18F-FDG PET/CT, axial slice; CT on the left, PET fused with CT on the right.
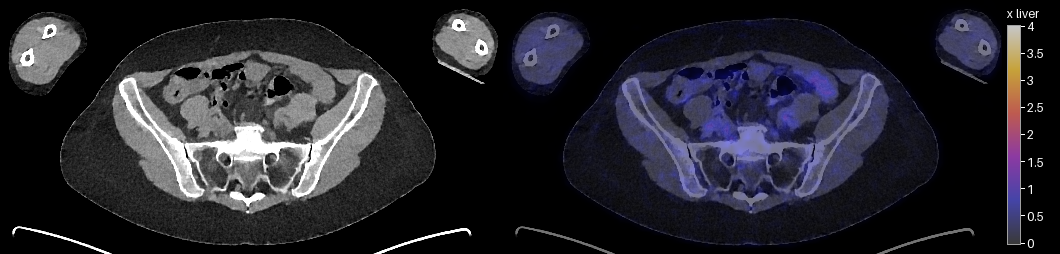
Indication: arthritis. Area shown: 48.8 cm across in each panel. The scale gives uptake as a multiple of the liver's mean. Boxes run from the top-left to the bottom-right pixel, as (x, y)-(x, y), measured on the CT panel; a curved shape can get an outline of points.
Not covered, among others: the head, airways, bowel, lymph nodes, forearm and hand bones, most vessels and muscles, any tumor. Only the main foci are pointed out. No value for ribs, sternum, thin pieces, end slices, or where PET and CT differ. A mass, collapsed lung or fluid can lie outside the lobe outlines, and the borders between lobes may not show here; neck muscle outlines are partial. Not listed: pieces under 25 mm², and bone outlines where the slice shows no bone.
The slice passes through the pelvis.
| Structure | Location | Uptake |
|---|---|---|
| right iliac artery | (210, 107)-(218, 114) | - |
| left iliac vein | (282, 118)-(297, 128) | - |
| right iliac vein | (201, 119)-(212, 131) | - |
| left deep back muscles | (261, 196)-(278, 206) | - |
| right deep back muscles | (211, 192)-(241, 208) | - |
| left gluteus maximus | outline (355, 158) (358, 158) (358, 165) (349, 174) (329, 188) (318, 191) (319, 183) (327, 173) (334, 172) | mean uptake 0.2 times the liver's |
| right gluteus maximus | (138, 159)-(177, 192) | mean uptake 0.2 times the liver's |
| left gluteus medius | outline (376, 96) (381, 101) (381, 118) (371, 142) (350, 155) (334, 171) (325, 172) (328, 158) (342, 138) (361, 122) | mean uptake 0.2 times the liver's |
| right gluteus medius | outline (116, 106) (121, 107) (160, 147) (169, 159) (172, 171) (154, 165) (125, 142) (114, 120) | mean uptake 0.3 times the liver's |
| left iliacus | outline (352, 87) (354, 98) (346, 114) (329, 131) (315, 137) (313, 127) (318, 119) (340, 103) | mean uptake 0.2 times the liver's |
| left psoas | (287, 95)-(315, 122) | mean uptake 0.3 times the liver's |
| right psoas | (181, 96)-(210, 125) | mean uptake 0.2 times the liver's |
| right iliacus | outline (144, 96) (183, 132) (183, 137) (165, 131) (151, 117) (145, 108) | - |
| left ilium | outline (362, 72) (373, 75) (376, 80) (364, 113) (337, 140) (310, 193) (294, 196) (292, 191) (299, 185) (305, 164) (311, 157) (311, 145) (327, 137) (348, 114) (357, 93) (358, 75) | mean uptake 0.3 times the liver's |
| right ilium | outline (127, 77) (135, 78) (142, 105) (156, 124) (184, 145) (185, 157) (201, 196) (191, 197) (180, 190) (173, 164) (159, 141) (128, 110) (119, 91) (119, 83) | mean uptake 0.4 times the liver's |
| sacrum | (185, 126)-(310, 213) | mean uptake 0.2 times the liver's |